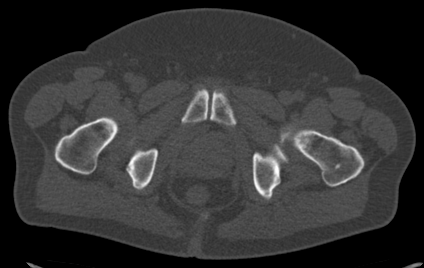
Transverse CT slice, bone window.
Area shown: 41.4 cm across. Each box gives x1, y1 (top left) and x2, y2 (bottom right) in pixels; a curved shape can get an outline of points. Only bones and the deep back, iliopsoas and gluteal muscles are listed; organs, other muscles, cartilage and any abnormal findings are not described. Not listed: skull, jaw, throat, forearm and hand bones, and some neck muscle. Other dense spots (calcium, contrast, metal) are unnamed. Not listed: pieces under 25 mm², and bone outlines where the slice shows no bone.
Pelvis.
[{"structure": "left ischium", "location": "x1=252 y1=147 x2=286 y2=200"}, {"structure": "left pubic bone", "location": "x1=210 y1=87 x2=236 y2=126"}, {"structure": "right ischium", "location": "x1=126 y1=149 x2=157 y2=190"}, {"structure": "right pubic body", "location": "x1=181 y1=87 x2=208 y2=123"}, {"structure": "left femur", "location": "x1=279 y1=126 x2=363 y2=186"}, {"structure": "right femur", "location": "x1=55 y1=116 x2=119 y2=174"}, {"structure": "left gluteus maximus", "location": "x1=221 y1=184 x2=365 y2=239"}, {"structure": "right gluteus maximus", "location": "x1=43 y1=172 x2=177 y2=236"}, {"structure": "left iliopsoas", "location": "x1=304 y1=100 x2=333 y2=129"}, {"structure": "right iliopsoas", "location": "x1=90 y1=83 x2=120 y2=109"}]